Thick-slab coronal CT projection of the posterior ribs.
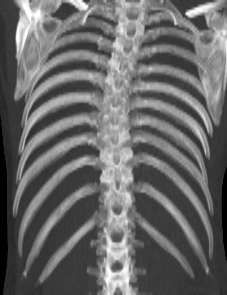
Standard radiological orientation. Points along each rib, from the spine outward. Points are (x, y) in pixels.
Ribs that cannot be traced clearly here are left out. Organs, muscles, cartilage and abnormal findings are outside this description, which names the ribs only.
Right rib 1: (103, 3) (82, 8)
Left rib 1: (161, 6)
Right rib 2: (103, 13)
Left rib 2: (161, 15)
Right rib 3: (102, 24)
Left rib 3: (159, 31)
Right rib 4: (99, 40) (79, 36) (57, 44)
Left rib 4: (155, 49) (176, 50) (194, 60)
Right rib 5: (95, 57) (75, 55) (52, 63)
Left rib 5: (150, 69) (171, 70) (189, 78)
Right rib 6: (90, 75) (69, 76) (46, 85)
Left rib 6: (146, 85) (167, 88) (186, 97)
Right rib 7: (86, 96) (65, 100) (42, 110)
Left rib 7: (143, 101) (164, 107) (184, 118)
Right rib 8: (84, 118) (63, 124) (43, 137)
Left rib 8: (142, 118) (163, 126) (185, 142)
Right rib 9: (84, 138) (64, 146) (45, 160)
Left rib 9: (143, 135) (164, 146) (187, 164)
Right rib 10: (86, 159) (66, 170) (46, 189)
Left rib 10: (145, 158) (166, 169) (187, 190)
Right rib 11: (87, 189) (67, 202) (45, 230)
Left rib 11: (146, 188) (167, 204) (187, 229)
Right rib 12: (87, 226) (66, 247) (45, 272)
Left rib 12: (145, 225) (166, 243) (187, 265)